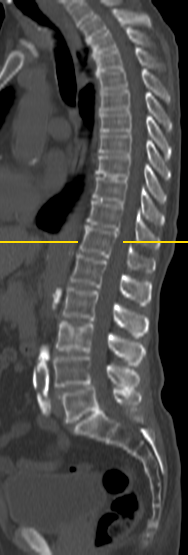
The yellow line on this side view shows where the following axial slice lies.
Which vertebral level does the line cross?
The slice is at T12.
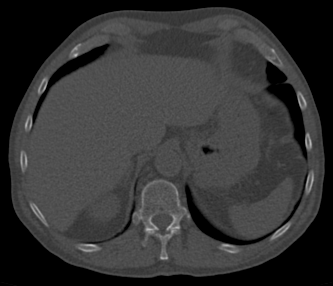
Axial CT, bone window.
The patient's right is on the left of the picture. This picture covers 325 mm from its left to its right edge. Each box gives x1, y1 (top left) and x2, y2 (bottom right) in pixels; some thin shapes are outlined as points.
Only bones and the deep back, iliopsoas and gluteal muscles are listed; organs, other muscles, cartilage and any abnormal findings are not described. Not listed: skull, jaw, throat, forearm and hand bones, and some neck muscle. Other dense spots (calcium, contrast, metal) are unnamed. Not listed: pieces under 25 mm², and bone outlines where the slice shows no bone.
| Structure | Location |
|---|---|
| part of T11 | x1=155 y1=230 x2=177 y2=258 |
| T12 vertebra | x1=140 y1=179 x2=185 y2=245 |
| left 6th rib | x1=266 y1=48 x2=281 y2=66 |
| left 7th rib | x1=297 y1=91 x2=305 y2=109 |
| left 8th rib | x1=305 y1=131 x2=310 y2=149 |
| left 9th rib | x1=306 y1=170 x2=313 y2=194 |
| left 10th rib | x1=271 y1=221 x2=291 y2=238 |
| left 11th rib | x1=219 y1=244 x2=241 y2=252 |
| right 6th rib | x1=69 y1=44 x2=81 y2=57 |
| right 7th rib | x1=38 y1=76 x2=47 y2=93 |
| right 8th rib | x1=25 y1=114 x2=31 y2=130 |
| right 9th rib | x1=20 y1=150 x2=27 y2=170 |
| right 10th rib | x1=29 y1=201 x2=47 y2=226 |
| right 11th rib | x1=75 y1=244 x2=99 y2=250 |
| right 12th rib | x1=133 y1=212 x2=139 y2=223 |
| left deep back muscles | x1=169 y1=236 x2=228 y2=264 |
| right deep back muscles | x1=100 y1=236 x2=158 y2=263 |